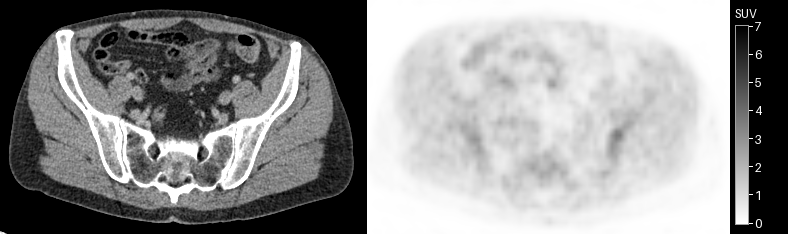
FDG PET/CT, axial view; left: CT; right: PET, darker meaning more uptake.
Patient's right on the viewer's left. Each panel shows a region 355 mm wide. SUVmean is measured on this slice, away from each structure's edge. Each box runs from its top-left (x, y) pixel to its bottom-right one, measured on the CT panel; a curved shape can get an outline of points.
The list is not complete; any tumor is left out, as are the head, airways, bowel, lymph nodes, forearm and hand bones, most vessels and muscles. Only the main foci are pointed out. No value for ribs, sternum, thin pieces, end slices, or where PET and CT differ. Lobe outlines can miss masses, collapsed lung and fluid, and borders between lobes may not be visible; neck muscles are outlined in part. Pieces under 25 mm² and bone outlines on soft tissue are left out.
Pelvic level.
Left iliac artery: (232, 75) to (240, 82). The right iliac artery is at (127, 74) to (134, 79). Left iliac vein: (218, 91) to (231, 103). Right iliac vein at (130, 86) to (143, 100). Left deep back muscles (183, 192) to (211, 208): SUVmean about 0.9. Right deep back muscles, (135, 188) to (168, 207), SUVmean about 1.0. Left gluteus maximus, (226, 144) to (322, 202), SUVmean about 0.9. Right gluteus maximus (41, 140) to (129, 200): SUVmean about 0.9. Left gluteus medius outline (315, 67) (323, 72) (328, 86) (329, 113) (323, 130) (258, 162) (264, 143) (309, 102) (310, 77): SUVmean about 1.2. Right gluteus medius (29, 67) to (95, 156): SUVmean about 1.2. Left gluteus minimus, outline (303, 54) (312, 63) (305, 102) (288, 119) (275, 125) (276, 117) (295, 99), SUVmean about 1.2. Right gluteus minimus outline (53, 47) (57, 60) (57, 79) (80, 111) (81, 119) (50, 88) (47, 71) (50, 49): SUVmean about 1.2. Left iliopsoas (232, 49) to (291, 117): SUVmean about 1.2. The right iliopsoas is at (73, 57) to (131, 113), SUVmean about 1.2. The left ilium is at outline (295, 41) (300, 44) (300, 59) (294, 99) (266, 129) (248, 176) (235, 187) (224, 188) (223, 181) (235, 157) (233, 126) (246, 118) (258, 117) (272, 105) (283, 88) (292, 62) (290, 44), SUVmean about 1.9. Right ilium, outline (58, 31) (72, 32) (69, 51) (80, 90) (102, 114) (122, 121) (118, 126) (122, 134) (120, 154) (125, 167) (125, 182) (116, 180) (106, 170) (89, 120) (59, 80), SUVmean about 1.7. The sacrum is at (121, 123) to (234, 202), SUVmean about 1.3.